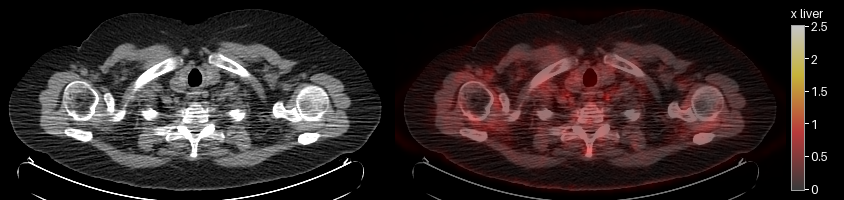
PET/CT with FDG, axial view; left: CT; right: fused PET/CT.
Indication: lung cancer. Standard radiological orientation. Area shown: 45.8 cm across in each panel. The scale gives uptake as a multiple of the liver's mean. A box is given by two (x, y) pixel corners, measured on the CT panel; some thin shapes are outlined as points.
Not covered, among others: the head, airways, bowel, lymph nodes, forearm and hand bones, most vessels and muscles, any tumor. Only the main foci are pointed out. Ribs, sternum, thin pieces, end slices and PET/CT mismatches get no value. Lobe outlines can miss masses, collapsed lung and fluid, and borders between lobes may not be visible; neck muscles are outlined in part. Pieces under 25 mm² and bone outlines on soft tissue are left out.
The slice passes through the thoracic inlet.
| Structure | Location | Uptake |
|---|---|---|
| left thyroid lobe | (206, 71)-(212, 82) | - |
| right thyroid lobe | (178, 73)-(185, 87) | - |
| left deep back muscles | (200, 138)-(222, 156) | mean uptake 0.3 times the liver's |
| right deep back muscles | (166, 139)-(188, 154) | mean uptake 0.3 times the liver's |
| left clavicle | (213, 56)-(248, 77) | - |
| right clavicle | outline (166, 60) (174, 62) (172, 68) (153, 77) (135, 90) (136, 82) (146, 71) and (103, 109)-(124, 122) | - |
| left humerus | (295, 86)-(328, 122) | mean uptake 0.2 times the liver's |
| right humerus | (65, 81)-(98, 120) | mean uptake 0.2 times the liver's |
| left scapula | (273, 103)-(301, 122) and (299, 132)-(319, 143) | mean uptake 0.3 times the liver's |
| right scapula | outline (106, 96) (111, 98) (115, 111) (110, 116) (94, 121) (92, 117) (95, 112) (105, 114) (108, 111) (108, 105) (105, 99) and (66, 128)-(90, 140) | - |
| vertebrae (parts of two levels) | (183, 105)-(207, 122) and (166, 126)-(188, 140) and (201, 126)-(223, 139) and (186, 133)-(202, 156) | mean uptake 0.5 times the liver's |
| right ribs | (142, 109)-(184, 119) and (155, 125)-(174, 135) | - |
| left rib | (207, 107)-(211, 111) and (229, 110)-(243, 120) | - |